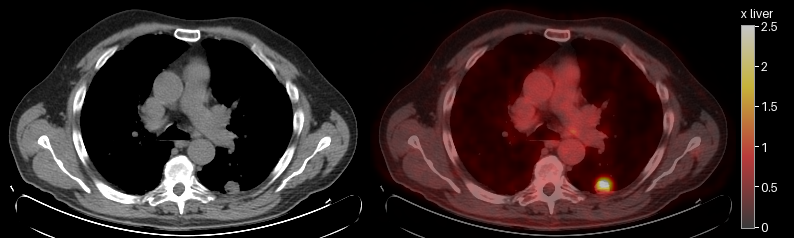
PET/CT with FDG, transverse slice; left: CT; right: fused PET/CT.
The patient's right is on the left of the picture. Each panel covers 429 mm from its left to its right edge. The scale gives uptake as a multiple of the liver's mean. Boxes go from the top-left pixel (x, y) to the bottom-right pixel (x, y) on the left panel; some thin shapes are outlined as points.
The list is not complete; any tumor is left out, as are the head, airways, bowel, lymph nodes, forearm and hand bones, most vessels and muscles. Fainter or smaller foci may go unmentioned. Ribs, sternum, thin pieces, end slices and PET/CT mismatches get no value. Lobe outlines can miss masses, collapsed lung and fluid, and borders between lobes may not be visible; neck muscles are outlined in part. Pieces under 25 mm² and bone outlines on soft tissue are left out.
The slice passes through the chest.
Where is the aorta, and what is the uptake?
At (154, 71) to (182, 102) and (187, 139) to (214, 164); about 0.7 x liver.
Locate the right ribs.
At (96, 49) to (114, 68) and (73, 88) to (84, 111) and (73, 133) to (87, 163) and outline (163, 182) (164, 188) (160, 192) (148, 200) (135, 203) (109, 198) (97, 186) (102, 184) (115, 192) (141, 198) (154, 191).
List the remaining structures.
Upper lobe of the left lung: (204, 39) to (292, 156); about 0.2 x liver
Left paraspinal muscles: (185, 201) to (214, 214); about 0.3 x liver
Right paraspinal muscles: (147, 202) to (176, 215); about 0.3 x liver
Left ribs: (257, 54) to (275, 73) and (287, 83) to (297, 100) and (293, 113) to (303, 133) and outline (288, 150) (290, 152) (292, 151) (288, 163) (271, 182) (274, 177) (273, 172) (275, 168) and (192, 179) to (214, 199)
Left scapula: outline (325, 137) (329, 138) (328, 145) (311, 156) (303, 169) (288, 179) (279, 188) (286, 178) (302, 166) (305, 160) (315, 151) (320, 140)
Lower lobe of the left lung: (198, 144) to (279, 192); about 0.3 x liver
Upper lobe of the right lung: (81, 35) to (186, 180); about 0.2 x liver
Pulmonary artery: (183, 65) to (229, 144); about 0.7 x liver
Sternum: (175, 29) to (200, 41)
Right scapula: outline (41, 136) (47, 137) (54, 155) (63, 167) (71, 175) (79, 179) (88, 191) (59, 166) (48, 148) (38, 142)
Vertebrae (parts of two levels): (174, 157) to (188, 162) and outline (173, 160) (190, 165) (189, 187) (207, 196) (207, 202) (189, 197) (176, 201) (167, 199) (155, 205) (149, 203) (152, 198) (167, 191) (165, 169) and (177, 201) to (183, 212)
Lower lobe of the right lung: outline (169, 143) (172, 146) (160, 171) (159, 182) (149, 191) (134, 195) (109, 182) (115, 176) (159, 157); about 0.3 x liver
There is a focus of increased uptake in the left lung field, in or next to the lower lobe of the left lung (peak above the display maximum of 2.5 x liver), at (227, 177) to (241, 190).